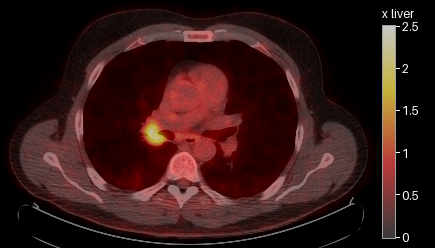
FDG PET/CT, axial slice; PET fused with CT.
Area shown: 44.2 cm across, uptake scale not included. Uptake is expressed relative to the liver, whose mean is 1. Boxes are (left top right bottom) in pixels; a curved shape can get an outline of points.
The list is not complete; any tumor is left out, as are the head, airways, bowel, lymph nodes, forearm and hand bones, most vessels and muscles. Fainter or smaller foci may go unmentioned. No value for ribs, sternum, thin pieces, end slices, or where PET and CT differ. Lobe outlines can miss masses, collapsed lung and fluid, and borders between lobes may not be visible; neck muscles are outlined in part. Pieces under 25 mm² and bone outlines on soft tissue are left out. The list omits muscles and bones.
Thoracic level.
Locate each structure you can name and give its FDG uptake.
The lower lobe of the left lung is at (202 146 280 197), about 0.4 x liver. Lower lobe of the right lung, (94 143 175 188), about 0.4 x liver. Upper lobe of the left lung, (189 41 297 170), about 0.2 x liver. Upper lobe of the right lung, (84 41 196 165), about 0.2 x liver. The aorta is at (171 80 198 109) and (193 139 216 161), about 0.7 x liver. The pulmonary artery is at outline 203,67 213,68 225,80 225,92 220,102 204,110 187,127 154,129 152,122 160,117 179,115 201,107 202,94 198,74 and (227 139 236 151), about 0.7 x liver.
A focus of increased uptake lies in the chest, right of the midline, next to the lower lobe of the right lung and the pulmonary artery, at (145 125 164 143); up to 2.3 x liver.